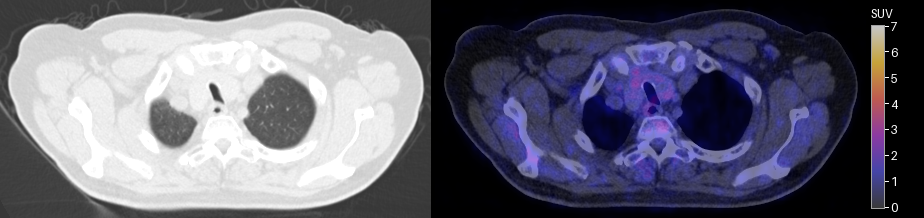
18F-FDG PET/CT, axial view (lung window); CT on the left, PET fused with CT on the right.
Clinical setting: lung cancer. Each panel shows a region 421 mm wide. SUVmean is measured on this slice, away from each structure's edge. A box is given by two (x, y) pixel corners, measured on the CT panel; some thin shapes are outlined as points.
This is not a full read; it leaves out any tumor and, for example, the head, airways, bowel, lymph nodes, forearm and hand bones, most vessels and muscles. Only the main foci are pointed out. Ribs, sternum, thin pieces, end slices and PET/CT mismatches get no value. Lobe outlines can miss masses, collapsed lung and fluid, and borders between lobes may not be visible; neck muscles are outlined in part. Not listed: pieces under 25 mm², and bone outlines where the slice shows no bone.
Lower neck and top of the chest.
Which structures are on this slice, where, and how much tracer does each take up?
Left upper lobe (243, 74)-(315, 148): SUVmean about 0.4. The right upper lobe is at (149, 97)-(196, 148), SUVmean about 0.6. The left thyroid lobe is at (214, 71)-(239, 101), SUVmean about 1.6. Right thyroid lobe (191, 71)-(213, 98): SUVmean about 2.1. Left deep back muscles (228, 160)-(259, 183): SUVmean about 0.9. The right deep back muscles are at (186, 160)-(219, 183), SUVmean about 1.3. Left clavicle at (236, 53)-(251, 71). The right clavicle is at (175, 54)-(193, 73). Left scapula outline (367, 107) (373, 114) (361, 121) (355, 140) (343, 155) (343, 162) (354, 169) (352, 173) (342, 178) (324, 175) (303, 183) (302, 176) (306, 171) (332, 160) (350, 142) (356, 128) (354, 113): SUVmean about 0.9. Right scapula outline (76, 97) (81, 98) (91, 112) (95, 137) (107, 149) (119, 149) (150, 166) (150, 178) (114, 154) (103, 161) (100, 176) (85, 171) (83, 166) (90, 159) (91, 150) (82, 124) (68, 110) (68, 105): SUVmean about 1.2. Sternum: (187, 42)-(248, 64). Vertebrae (parts of two levels), (203, 115)-(241, 139) and (189, 140)-(256, 165), SUVmean about 1.7. Right ribs: (145, 63)-(170, 103) and (140, 132)-(158, 151) and (180, 154)-(188, 163). Left ribs at (262, 50)-(285, 73) and (309, 78)-(325, 103) and outline (241, 134) (243, 138) (272, 150) (296, 149) (311, 141) (315, 141) (315, 145) (298, 159) (277, 162) (259, 157) (243, 143).